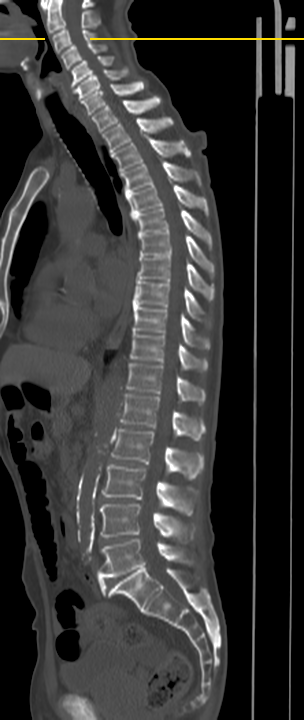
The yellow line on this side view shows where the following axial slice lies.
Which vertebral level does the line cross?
Level: C3.
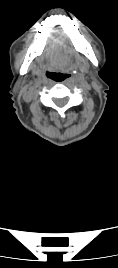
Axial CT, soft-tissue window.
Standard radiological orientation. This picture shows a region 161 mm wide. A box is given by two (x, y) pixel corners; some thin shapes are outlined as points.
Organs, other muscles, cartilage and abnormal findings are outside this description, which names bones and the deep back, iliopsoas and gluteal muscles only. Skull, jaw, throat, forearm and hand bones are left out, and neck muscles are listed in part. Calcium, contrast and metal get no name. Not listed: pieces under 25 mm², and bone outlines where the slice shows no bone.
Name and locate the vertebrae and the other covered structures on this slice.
| Structure | Location |
|---|---|
| C3 vertebra | (40, 84)-(81, 117) |